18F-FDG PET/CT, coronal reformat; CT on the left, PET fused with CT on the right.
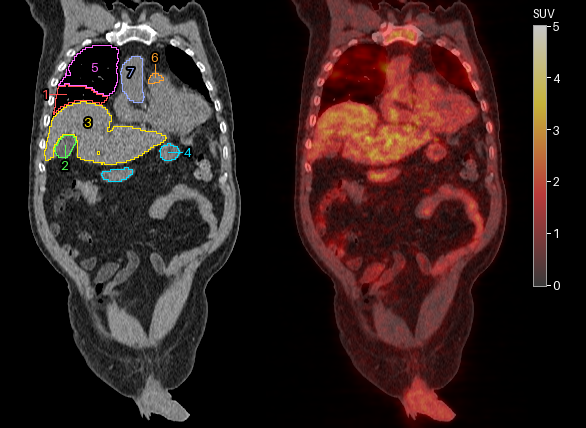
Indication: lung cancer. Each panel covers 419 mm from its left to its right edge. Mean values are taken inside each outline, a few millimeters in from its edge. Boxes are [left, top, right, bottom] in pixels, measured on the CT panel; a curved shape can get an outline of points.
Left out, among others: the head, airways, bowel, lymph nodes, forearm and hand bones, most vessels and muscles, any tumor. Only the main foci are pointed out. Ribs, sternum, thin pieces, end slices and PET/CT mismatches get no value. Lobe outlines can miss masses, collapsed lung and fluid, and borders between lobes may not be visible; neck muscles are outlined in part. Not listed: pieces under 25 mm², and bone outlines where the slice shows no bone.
The plane lies in the front part of the trunk.
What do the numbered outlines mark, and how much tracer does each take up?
1: middle lobe of the right lung, mean SUV 0.7
2: gallbladder, mean SUV 1.7
3: liver, mean SUV 2.4
4: stomach with its contents, mean SUV 1.9
5: upper lobe of the right lung, mean SUV 1.2
6: pulmonary artery
7: aorta, mean SUV 1.8
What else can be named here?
Upper lobe of the left lung: outline 169,45 187,54 199,69 209,100 200,93 197,87 183,82 169,68 165,53; mean SUV 1.0
Heart muscle: [168, 90, 210, 129]; mean SUV 1.5
Right atrium: [113, 94, 138, 123]; mean SUV 2.0
Left ventricle: [179, 98, 204, 119]; mean SUV 1.6
Right ventricle: [139, 79, 188, 130]; mean SUV 2.0
Right clavicle: [115, 24, 118, 27]
Sternum: [116, 23, 152, 44]
Right ribs: [106, 34, 109, 40] and [82, 39, 90, 44] and [66, 51, 74, 55] and [58, 64, 64, 70] and [51, 79, 57, 85] and [49, 96, 52, 104] and [44, 116, 48, 125] and [39, 139, 44, 147] and [39, 163, 43, 170]
Left ribs: [171, 39, 178, 46] and [185, 49, 192, 55] and [197, 62, 203, 70] and [205, 83, 211, 89] and [214, 101, 219, 110] and [220, 122, 225, 132] and [223, 146, 226, 157]